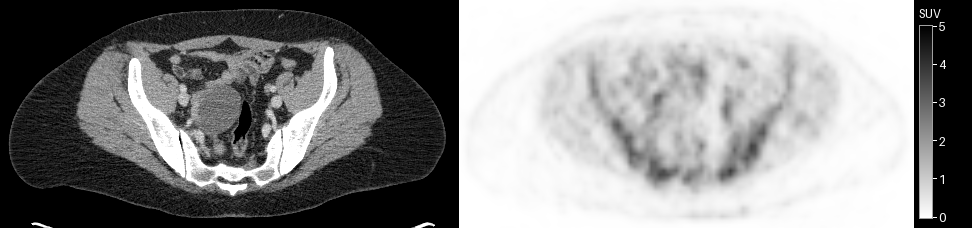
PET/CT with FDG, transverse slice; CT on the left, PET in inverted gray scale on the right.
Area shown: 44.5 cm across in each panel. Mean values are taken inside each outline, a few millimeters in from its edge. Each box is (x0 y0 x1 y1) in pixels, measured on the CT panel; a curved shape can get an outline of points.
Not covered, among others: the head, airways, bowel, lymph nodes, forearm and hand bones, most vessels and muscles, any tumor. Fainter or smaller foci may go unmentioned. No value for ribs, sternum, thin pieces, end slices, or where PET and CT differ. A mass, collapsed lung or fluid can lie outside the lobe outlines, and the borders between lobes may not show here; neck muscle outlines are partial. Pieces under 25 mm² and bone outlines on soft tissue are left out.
The slice passes through the pelvis.
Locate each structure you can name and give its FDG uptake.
Outlined structures:
Left external iliac artery: (269 86 274 91)
Right external iliac artery: (179 84 186 92)
Left external iliac vein: (270 95 281 108)
Right iliac vein: (178 93 188 105)
Left gluteus maximus: outline 358,129 368,132 360,145 324,163 308,176 281,185 316,150; SUVmean about 0.6
Right gluteus maximus: outline 85,124 117,133 137,144 159,164 185,178 192,188 172,185 134,160 99,145 85,131; SUVmean about 0.7
Left gluteus medius: outline 350,53 362,58 371,72 377,111 369,119 339,129 313,145 316,132 352,92; SUVmean about 0.9
Right gluteus medius: outline 101,58 109,60 112,102 151,136 151,145 139,142 126,132 92,125 82,119 82,93 90,70; SUVmean about 0.8
Left gluteus minimus: (326 50 349 114); SUVmean about 0.7
Right gluteus minimus: (112 58 141 122); SUVmean about 0.7
Left iliopsoas: (275 47 325 112); SUVmean about 0.9
Right iliopsoas: (132 47 177 112); SUVmean about 1.1
Left ilium: outline 329,46 332,47 337,80 334,95 318,116 300,162 291,171 281,172 282,129 289,125 296,113 311,107 323,92 326,49; SUVmean about 2.4
Right ilium: outline 132,58 140,66 144,97 168,118 178,132 183,157 181,172 175,171 162,159 149,126 130,99 129,61; SUVmean about 2.3
Sacrum: outline 276,130 280,130 281,151 278,176 274,179 259,185 251,177 244,177 245,188 236,189 232,194 217,183 199,185 187,177 181,132 189,136 197,147 198,157 207,167 223,163 251,170 266,162 266,147; SUVmean about 2.7